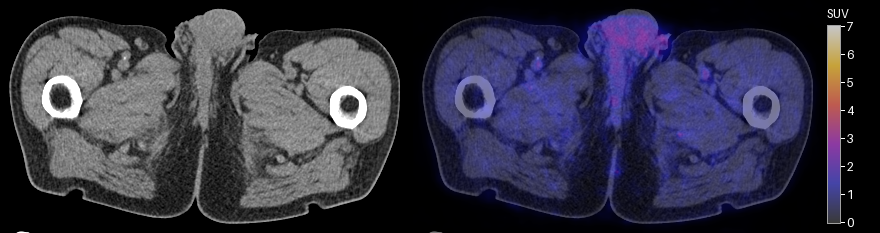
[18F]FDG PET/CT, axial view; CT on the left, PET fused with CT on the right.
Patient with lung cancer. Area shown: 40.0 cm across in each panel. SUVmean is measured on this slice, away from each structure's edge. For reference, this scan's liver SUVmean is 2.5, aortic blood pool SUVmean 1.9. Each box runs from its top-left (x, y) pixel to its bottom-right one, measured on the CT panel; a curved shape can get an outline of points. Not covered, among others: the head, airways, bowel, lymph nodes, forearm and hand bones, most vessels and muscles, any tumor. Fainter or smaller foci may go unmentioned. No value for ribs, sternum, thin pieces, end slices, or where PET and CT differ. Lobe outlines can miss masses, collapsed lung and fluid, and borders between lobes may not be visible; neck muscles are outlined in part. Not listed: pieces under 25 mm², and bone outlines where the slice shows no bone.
Level of the upper thighs, below the pelvic bones.
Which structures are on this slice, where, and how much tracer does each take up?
Left gluteus maximus, (246, 141) to (350, 205), SUVmean 0.7. The right gluteus maximus is at (49, 133) to (152, 195), SUVmean 0.6. Left femur, (330, 86) to (366, 128), SUVmean 0.7. Right femur, (42, 75) to (81, 118), SUVmean 0.7.